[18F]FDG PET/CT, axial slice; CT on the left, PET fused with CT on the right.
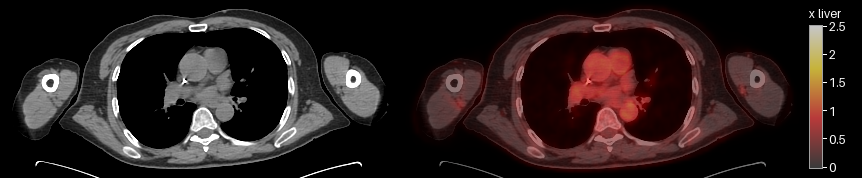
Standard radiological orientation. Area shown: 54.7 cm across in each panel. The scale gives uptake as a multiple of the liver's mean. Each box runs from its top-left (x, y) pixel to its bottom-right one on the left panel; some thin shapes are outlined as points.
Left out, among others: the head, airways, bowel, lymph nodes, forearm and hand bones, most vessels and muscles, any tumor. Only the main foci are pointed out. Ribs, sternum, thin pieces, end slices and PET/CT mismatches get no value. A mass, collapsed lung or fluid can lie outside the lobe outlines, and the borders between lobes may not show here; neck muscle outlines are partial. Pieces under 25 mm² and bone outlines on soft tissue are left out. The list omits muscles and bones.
Chest.
The left lower lobe is at (221, 89) to (285, 140), mean uptake 0.2 times the liver's. The right lower lobe is at (120, 99) to (195, 147), mean uptake 0.2 times the liver's. Right middle lobe at (135, 88) to (162, 98). Left upper lobe, (197, 29) to (286, 97), mean uptake 0.2 times the liver's. Right upper lobe, (117, 33) to (201, 106), mean uptake 0.1 times the liver's. The left atrium is at (198, 88) to (214, 97). Aorta (179, 53) to (205, 80) and (215, 103) to (233, 121): mean uptake 0.9 times the liver's. Pulmonary artery, (204, 49) to (227, 72) and (167, 89) to (189, 99), mean uptake 0.9 times the liver's.